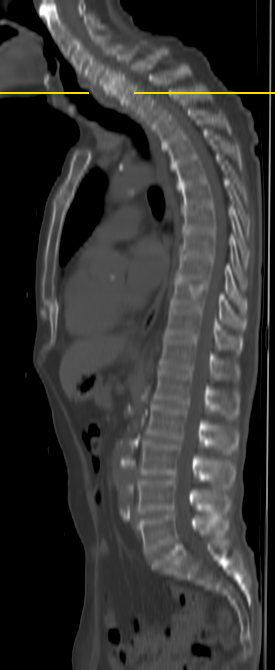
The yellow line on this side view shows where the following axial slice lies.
The slice is at C7.
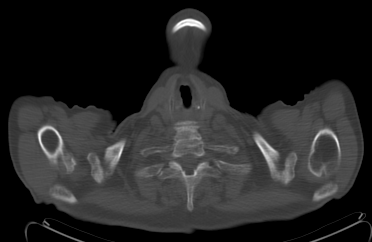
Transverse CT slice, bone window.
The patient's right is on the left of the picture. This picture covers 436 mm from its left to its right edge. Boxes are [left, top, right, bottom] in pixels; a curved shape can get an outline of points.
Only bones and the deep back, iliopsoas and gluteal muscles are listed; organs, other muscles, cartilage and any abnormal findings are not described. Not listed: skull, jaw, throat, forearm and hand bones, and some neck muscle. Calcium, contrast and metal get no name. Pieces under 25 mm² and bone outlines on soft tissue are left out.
Labeled structures:
- C7 vertebra: [174, 123, 200, 143]
- Part of T1: [172, 142, 204, 156]
- Part of T2: outline 170,162 178,164 186,175 192,175 203,162 218,171 218,176 202,176 194,186 191,210 187,207 187,186 184,182 178,177 158,177 163,169 169,167
- Left 1st rib: [213, 146, 237, 153]
- Left 2nd rib: [217, 161, 250, 173]
- Right 1st rib: [140, 147, 161, 156]
- Right 2nd rib: [140, 164, 163, 176]
- Left clavicle: outline 256,135 259,135 278,154 275,166 280,171 282,183 272,174 256,142
- Right clavicle: [105, 142, 123, 170] and [102, 168, 108, 177]
- Left humerus: [308, 128, 340, 178]
- Right humerus: [38, 124, 76, 173]
- Left scapula: [281, 154, 296, 184] and [314, 178, 336, 199]
- Right scapula: [88, 154, 104, 183] and [51, 185, 75, 202]
- Left deep back muscles: [196, 178, 219, 203]
- Right deep back muscles: [161, 178, 184, 202]